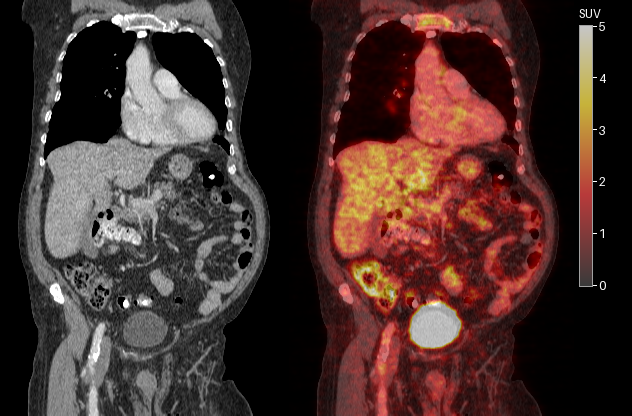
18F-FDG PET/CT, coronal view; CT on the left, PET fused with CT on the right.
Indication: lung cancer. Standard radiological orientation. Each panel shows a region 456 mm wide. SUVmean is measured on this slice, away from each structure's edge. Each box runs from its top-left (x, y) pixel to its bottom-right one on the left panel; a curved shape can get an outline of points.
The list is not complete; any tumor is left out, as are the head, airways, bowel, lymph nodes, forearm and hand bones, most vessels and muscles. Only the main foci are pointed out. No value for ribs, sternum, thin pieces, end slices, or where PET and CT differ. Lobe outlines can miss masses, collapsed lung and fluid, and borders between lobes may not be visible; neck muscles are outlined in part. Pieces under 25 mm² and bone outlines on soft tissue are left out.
The plane lies in the front part of the trunk.
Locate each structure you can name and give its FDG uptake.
Urinary bladder, (123, 311) to (166, 346), peak over SUV 5, where the scale ends. The gallbladder is at (79, 210) to (94, 256), SUVmean about 1.4, below the liver. Liver, (44, 139) to (170, 258), SUVmean about 2.6. Left lower lobe: (214, 139) to (228, 153). Right lower lobe (44, 105) to (119, 158): SUVmean about 0.3, well below the liver. Right middle lobe, (56, 77) to (123, 113), SUVmean about 0.6, well below the liver. Left upper lobe, (152, 34) to (226, 128), SUVmean about 0.4, well below the liver. Right upper lobe (62, 22) to (134, 80): SUVmean about 0.4, well below the liver. Pancreas (151, 182) to (175, 200) and (131, 202) to (153, 220) and (141, 199) to (147, 200): SUVmean about 2.0, below the liver. Stomach (168, 154) to (191, 181): SUVmean about 2.3, similar to the liver. Myocardium, (157, 97) to (217, 143), SUVmean about 2.1, below the liver. The right atrium is at (119, 94) to (147, 140), SUVmean about 1.9, below the liver. The left ventricle is at (176, 105) to (211, 136), SUVmean about 1.8, below the liver. The right ventricle is at (141, 116) to (180, 143), SUVmean about 1.9, below the liver. The aorta is at (127, 45) to (161, 111), SUVmean about 1.8, below the liver. Right external iliac or femoral artery, (88, 322) to (103, 364), SUVmean about 1.8, below the liver. Right femoral vein, (98, 337) to (110, 368), SUVmean about 1.5, below the liver. Portal and splenic vein (129, 191) to (161, 205) and (107, 172) to (116, 179): SUVmean about 2.1, below the liver. Pulmonary artery (152, 69) to (183, 98): SUVmean about 1.6, below the liver. Right iliopsoas (66, 304) to (88, 357): SUVmean about 0.8. Right ilium (49, 283) to (63, 303): SUVmean about 1.6. The sternum is at (126, 13) to (164, 29). Right ribs at (112, 15) to (127, 27) and (87, 21) to (97, 25) and (67, 34) to (75, 42) and (59, 52) to (65, 61) and (56, 73) to (60, 81) and (54, 92) to (59, 100) and (45, 111) to (51, 121) and (41, 135) to (45, 143) and (40, 157) to (43, 166). Left ribs at (164, 22) to (174, 31) and (178, 28) to (192, 33) and (204, 39) to (211, 48) and (216, 56) to (222, 65) and (223, 79) to (226, 87) and (225, 97) to (229, 106) and (226, 120) to (231, 130) and (229, 144) to (233, 155) and (228, 165) to (235, 173).
Increased uptake in or close to the urinary bladder lies at (120, 302) to (170, 348); peak over SUV 5, where the scale ends.
There is also increased uptake at (73, 283) to (89, 295), (100, 289) to (105, 299) and (85, 264) to (87, 267) (brightest of these: peak over SUV 5, where the scale ends), outside the named organs.